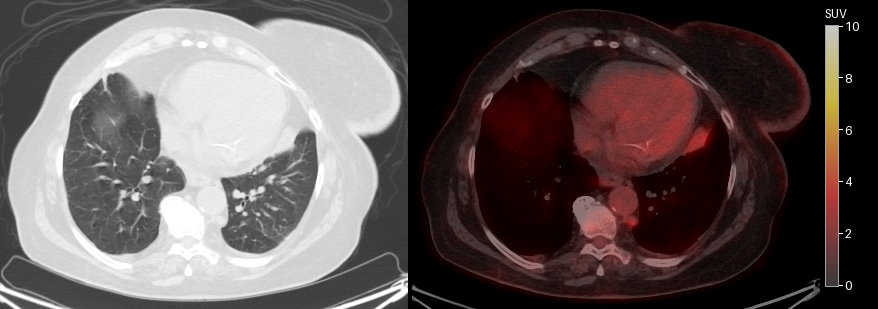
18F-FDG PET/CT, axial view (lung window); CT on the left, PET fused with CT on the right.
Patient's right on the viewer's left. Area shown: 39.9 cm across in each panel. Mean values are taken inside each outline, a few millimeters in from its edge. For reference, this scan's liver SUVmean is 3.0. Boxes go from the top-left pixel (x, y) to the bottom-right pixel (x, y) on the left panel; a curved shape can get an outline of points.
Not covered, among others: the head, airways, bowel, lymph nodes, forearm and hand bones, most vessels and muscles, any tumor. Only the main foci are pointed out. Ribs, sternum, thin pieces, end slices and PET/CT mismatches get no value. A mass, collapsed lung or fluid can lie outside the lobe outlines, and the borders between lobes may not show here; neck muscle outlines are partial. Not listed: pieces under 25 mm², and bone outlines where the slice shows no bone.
Thoracic level.
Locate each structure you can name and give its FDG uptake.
Anatomy and uptake:
Left lower lobe: (220, 128) to (318, 253); SUVmean 0.7, well below the liver
Right lower lobe: (63, 102) to (185, 255); SUVmean 0.7, well below the liver
Right middle lobe: (80, 73) to (155, 116); SUVmean 1.1, well below the liver
Myocardium: outline (257, 75) (273, 80) (282, 89) (286, 102) (283, 119) (264, 151) (242, 161) (233, 161) (230, 156) (254, 145) (270, 126) (277, 108) (274, 90) (263, 83) (253, 84) (214, 115) (205, 128) (202, 116) (233, 86); SUVmean 2.1, below the liver
Left atrium: (189, 132) to (229, 163); SUVmean 2.0, below the liver
Right atrium: (159, 94) to (195, 144); SUVmean 1.5, below the liver
Left ventricle: (205, 84) to (276, 155); SUVmean 2.2, below the liver
Right ventricle: (175, 62) to (256, 116); SUVmean 1.7, below the liver
Aorta: (196, 185) to (225, 215); SUVmean 1.9, below the liver
Inferior vena cava: (165, 139) to (181, 149)
Left deep back muscles: (193, 258) to (230, 276); SUVmean 0.8
Right deep back muscles: (144, 256) to (183, 276); SUVmean 0.8
Vertebrae (parts of two levels): (165, 207) to (203, 239) and (168, 244) to (217, 263) and (185, 266) to (190, 275); SUVmean 1.9
Right ribs: (70, 93) to (79, 109) and (57, 147) to (62, 177) and outline (75, 232) (104, 256) (116, 262) (126, 263) (130, 267) (115, 268) (101, 261) (82, 245)
Left ribs: (272, 71) to (295, 89) and (310, 111) to (321, 129) and (315, 165) to (323, 197) and (229, 258) to (268, 266)